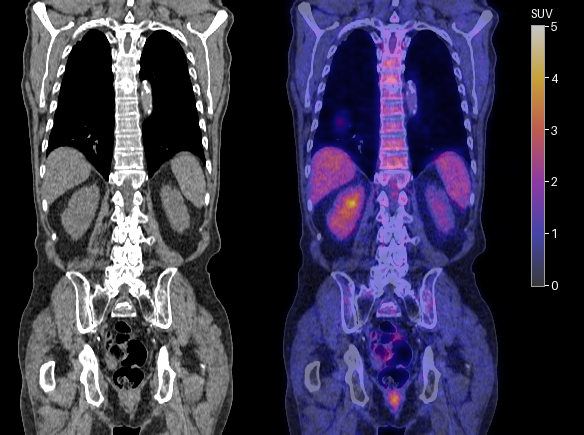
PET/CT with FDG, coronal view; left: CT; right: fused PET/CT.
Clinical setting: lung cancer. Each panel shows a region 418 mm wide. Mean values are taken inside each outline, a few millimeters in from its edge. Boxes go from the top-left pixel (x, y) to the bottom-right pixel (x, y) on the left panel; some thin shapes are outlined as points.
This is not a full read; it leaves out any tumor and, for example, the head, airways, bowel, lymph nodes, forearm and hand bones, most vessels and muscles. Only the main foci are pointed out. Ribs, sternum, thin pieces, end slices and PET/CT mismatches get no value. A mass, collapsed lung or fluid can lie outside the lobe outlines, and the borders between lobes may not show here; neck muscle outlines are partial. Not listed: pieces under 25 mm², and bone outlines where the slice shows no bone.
The plane lies in the back part of the trunk.
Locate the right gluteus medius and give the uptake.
At (52, 276) to (73, 329); SUVmean 0.8.
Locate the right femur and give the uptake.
At (39, 362) to (54, 391); SUVmean 0.3.
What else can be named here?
Right ilium: (66, 272) to (92, 333); SUVmean 1.0
Left ribs: outline (152, 22) (158, 22) (163, 26) (167, 26) (171, 30) (172, 28) (173, 30) (178, 30) (183, 36) (186, 44) (178, 36) (166, 29) (150, 29) and (138, 37) to (144, 48) and (137, 51) to (140, 59) and (187, 52) to (192, 63) and (189, 67) to (195, 80) and (193, 84) to (198, 95) and (196, 101) to (201, 113) and (199, 120) to (205, 130) and (202, 137) to (206, 149) and (206, 159) to (209, 171) and (205, 193) to (208, 203)
Aorta: (140, 82) to (152, 115)
Right upper lobe: (59, 30) to (112, 106); SUVmean 0.4, well below the liver
Right gluteus maximus: (29, 309) to (48, 366) and (40, 403) to (65, 434); SUVmean 0.7
Spleen: (170, 152) to (205, 207); SUVmean 2.0, similar to the liver
Left gluteus medius: (171, 274) to (206, 340); SUVmean 0.8
Left lower lobe: (139, 43) to (204, 175); SUVmean 0.4, well below the liver
Left ilium: (154, 268) to (176, 327); SUVmean 1.2
Left hip bone: (154, 347) to (174, 402); SUVmean 0.6
Right deep back muscles: (105, 0) to (125, 21) and (101, 236) to (107, 245); SUVmean 0.8
Right scapula: outline (37, 2) (44, 4) (48, 20) (55, 30) (72, 24) (68, 29) (59, 31) (51, 43) (47, 58) (47, 72) (42, 86) (43, 106) (40, 106) (40, 92) (46, 70) (46, 58) (51, 36) (33, 8); SUVmean 0.7
Right ribs: outline (99, 19) (103, 19) (104, 23) (101, 25) (92, 25) (91, 27) (87, 27) (73, 36) (77, 28) (85, 22) (98, 21) and (107, 34) to (114, 42) and (62, 45) to (70, 57) and (112, 49) to (115, 59) and (112, 64) to (114, 70) and (57, 66) to (64, 76) and (53, 82) to (59, 93) and (50, 101) to (56, 111) and (45, 120) to (52, 130) and (41, 139) to (46, 149) and (40, 165) to (44, 177) and (109, 174) to (112, 183) and (43, 199) to (46, 209) and (52, 232) to (54, 239)
Left gluteus maximus: (191, 309) to (225, 434); SUVmean 0.7
Left deep back muscles: (132, 0) to (151, 21); SUVmean 0.9
Left scapula: outline (217, 11) (225, 11) (225, 20) (220, 23) (218, 27) (214, 29) (212, 33) (205, 39) (209, 73) (209, 93) (211, 97) (211, 113) (209, 113) (209, 99) (207, 96) (208, 71) (206, 63) (206, 52) (200, 37) (196, 33) (190, 31) (187, 27) (187, 24) (189, 24) (191, 30) (195, 30) (196, 32) (204, 32) (212, 23); SUVmean 0.9
Left kidney: (161, 186) to (189, 231)
Liver: (43, 146) to (89, 203); SUVmean 2.1
Left upper lobe: (146, 30) to (184, 59); SUVmean 0.4, well below the liver
Right kidney: (61, 184) to (98, 239); SUVmean 2.4, similar to the liver
Vertebrae (parts of 17 levels): (127, 0) to (133, 6) and (125, 11) to (133, 21) and (106, 19) to (150, 35) and (116, 34) to (124, 53) and (129, 34) to (138, 53) and (115, 52) to (136, 68) and (115, 69) to (136, 83) and (115, 84) to (136, 100) and (115, 101) to (138, 115) and (115, 116) to (139, 132) and (115, 133) to (142, 149) and (114, 152) to (142, 168) and (115, 171) to (144, 186) and (112, 191) to (122, 205) and (134, 191) to (141, 203) and (110, 206) to (147, 241) and (120, 212) to (122, 220) and (112, 227) to (117, 241) and outline (137, 227) (139, 227) (144, 239) (139, 241) (136, 246) (133, 263) (129, 261) (127, 250) (122, 260) (118, 261) (116, 251) (118, 247) (124, 245) (127, 238) (132, 246) (137, 243) and (146, 236) to (153, 245) and (110, 246) to (136, 278) and (134, 247) to (142, 265) and outline (107, 266) (111, 266) (110, 273) (113, 279) (119, 279) (124, 274) (129, 279) (138, 279) (141, 281) (140, 284) (137, 288) (136, 286) (130, 286) (127, 282) (121, 282) (117, 285) (117, 288) (114, 286) (113, 288) (108, 280) (109, 277) (105, 275) and (137, 268) to (141, 275); SUVmean 1.7
Sacrum: (90, 285) to (117, 325) and (129, 287) to (155, 323) and (111, 302) to (134, 316); SUVmean 0.9
Right lower lobe: (46, 81) to (113, 179); SUVmean 0.6, well below the liver
Right hip bone: (79, 345) to (103, 406); SUVmean 0.6
On PET there is increased uptake at (85, 201) to (88, 205), in or next to the right kidney (peak SUV 4.3 in this picture).